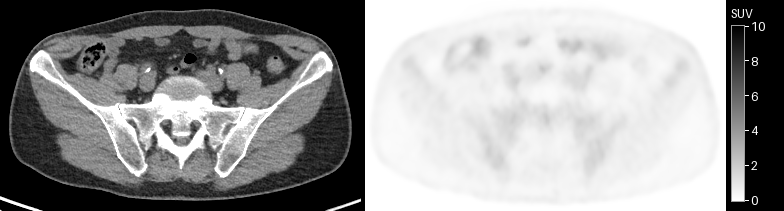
PET/CT with FDG, transverse slice; left: CT; right: PET, darker meaning more uptake.
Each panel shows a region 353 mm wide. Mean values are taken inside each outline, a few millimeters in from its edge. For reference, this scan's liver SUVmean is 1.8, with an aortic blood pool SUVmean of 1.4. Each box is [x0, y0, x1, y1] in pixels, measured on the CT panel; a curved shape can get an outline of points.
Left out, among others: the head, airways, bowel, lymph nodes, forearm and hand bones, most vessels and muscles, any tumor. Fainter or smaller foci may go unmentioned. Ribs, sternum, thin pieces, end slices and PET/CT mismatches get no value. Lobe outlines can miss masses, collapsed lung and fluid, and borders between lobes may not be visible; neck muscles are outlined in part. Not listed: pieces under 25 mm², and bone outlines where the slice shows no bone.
Pelvic level.
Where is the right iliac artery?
At [141, 63, 151, 73].
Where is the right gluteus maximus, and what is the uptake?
At [55, 134, 126, 181]; SUVmean about 0.6.
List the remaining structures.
Left ilium: outline 319,52 329,58 330,70 279,103 257,127 244,155 227,175 220,176 215,170 218,153 227,135 241,120 244,110 260,110 274,104 295,84; SUVmean about 1.3
Left gluteus medius: outline 323,77 328,79 326,93 307,121 261,145 253,145 259,130 278,110; SUVmean about 0.7
Right iliopsoas: [63, 65, 137, 104]; SUVmean about 0.6
Right ilium: outline 39,51 45,52 63,79 89,101 103,107 117,104 119,114 133,129 142,153 145,169 139,175 131,172 120,160 108,130 92,110 58,84 31,70 31,60; SUVmean about 1.3
Right gluteus medius: [32, 76, 109, 146]; SUVmean about 0.7
Left deep back muscles: [186, 152, 211, 180]; SUVmean about 0.5
Left iliac vein: [197, 70, 222, 91]; SUVmean about 1.4, below the liver
Sacrum: [120, 94, 243, 167] and [173, 130, 189, 135]; SUVmean about 1.3
Left iliopsoas: [224, 64, 304, 106]; SUVmean about 0.5
Left gluteus maximus: [230, 136, 302, 184]; SUVmean about 0.6
Right iliac vein: [139, 75, 154, 91]
Right deep back muscles: [148, 151, 175, 179]; SUVmean about 0.6
Left iliac artery: [218, 66, 225, 74]